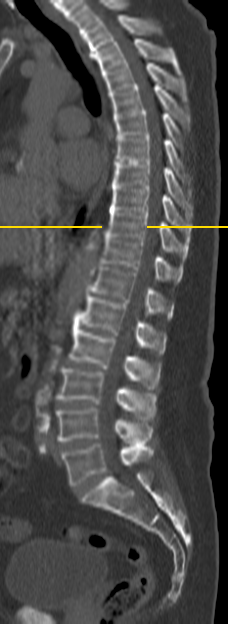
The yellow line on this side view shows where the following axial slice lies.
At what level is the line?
The slice is at T10.
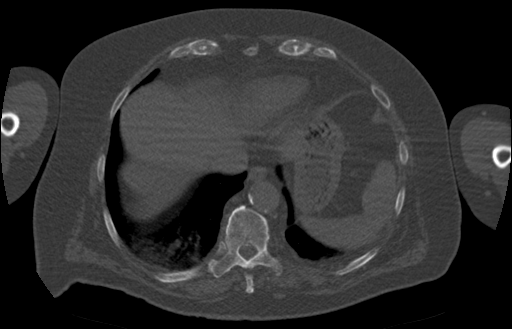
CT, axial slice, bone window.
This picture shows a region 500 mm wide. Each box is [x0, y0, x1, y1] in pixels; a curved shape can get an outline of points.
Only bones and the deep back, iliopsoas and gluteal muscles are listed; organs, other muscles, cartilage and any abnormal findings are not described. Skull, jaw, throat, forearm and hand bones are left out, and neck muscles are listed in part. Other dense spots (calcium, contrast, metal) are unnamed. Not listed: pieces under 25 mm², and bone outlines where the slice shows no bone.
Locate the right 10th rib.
At [157, 266, 200, 281] and [208, 258, 216, 271] and [218, 242, 225, 253].
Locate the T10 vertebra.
At [212, 206, 282, 276].
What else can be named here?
Left 9th rib: [395, 189, 404, 215]
Right 7th rib: [111, 88, 128, 118]
Left 10th rib: [334, 250, 377, 275]
Left humerus: [491, 144, 510, 168]
Left 8th rib: [398, 142, 407, 164]
Right 8th rib: [97, 156, 103, 181]
Left deep back muscles: [255, 270, 308, 292]
Part of T9: [244, 273, 253, 292]
Left 7th rib: [372, 86, 390, 108]
Right deep back muscles: [191, 271, 242, 293]
Right 9th rib: [104, 213, 119, 247]
Right humerus: [1, 111, 19, 137]